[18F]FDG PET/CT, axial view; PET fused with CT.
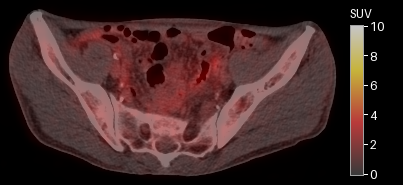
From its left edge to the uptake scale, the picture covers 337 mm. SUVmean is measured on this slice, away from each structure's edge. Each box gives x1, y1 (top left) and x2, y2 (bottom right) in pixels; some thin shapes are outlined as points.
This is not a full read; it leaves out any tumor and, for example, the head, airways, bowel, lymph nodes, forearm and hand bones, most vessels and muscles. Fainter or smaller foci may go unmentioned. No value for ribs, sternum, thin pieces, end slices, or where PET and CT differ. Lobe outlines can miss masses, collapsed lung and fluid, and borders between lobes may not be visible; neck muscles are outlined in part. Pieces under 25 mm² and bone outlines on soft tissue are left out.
The slice passes through the pelvis.
Anatomy and uptake:
- Right iliac artery: x1=113 y1=53 x2=119 y2=59
- Left iliac vein: x1=220 y1=72 x2=231 y2=85
- Right iliac vein: x1=110 y1=63 x2=120 y2=77
- Left deep back muscles: x1=175 y1=157 x2=196 y2=169
- Right deep back muscles: x1=132 y1=152 x2=160 y2=169; SUVmean 0.6
- Left gluteus maximus: outline 306,113 314,113 314,122 305,131 255,146 219,165 213,163 230,144 249,133 294,120; SUVmean 0.6
- Right gluteus maximus: outline 38,110 105,141 119,155 119,162 101,159 53,136 41,123; SUVmean 0.6
- Left gluteus medius: outline 324,50 328,53 331,75 317,103 291,116 250,126 250,121 264,107 296,89 309,77 318,55; SUVmean 0.6
- Right gluteus medius: outline 15,56 22,56 44,81 77,104 88,123 66,119 36,105 13,74; SUVmean 0.6
- Left gluteus minimus: outline 310,41 316,41 319,51 308,77 291,91 264,100 300,68; SUVmean 0.8
- Right gluteus minimus: outline 29,32 34,36 43,62 71,92 64,91 32,68 27,59; SUVmean 0.7
- Left iliopsoas: x1=227 y1=33 x2=297 y2=83; SUVmean 0.9
- Right iliopsoas: x1=56 y1=35 x2=109 y2=82; SUVmean 0.9
- Left ilium: outline 307,26 314,31 296,71 263,97 237,131 218,146 218,117 233,92 262,78; SUVmean 1.4
- Right ilium: outline 33,12 42,13 42,19 69,68 87,83 102,87 108,96 120,149 113,148 101,136 72,87 47,65 30,20; SUVmean 1.4
- Sacrum: x1=112 y1=98 x2=216 y2=166; SUVmean 1.5